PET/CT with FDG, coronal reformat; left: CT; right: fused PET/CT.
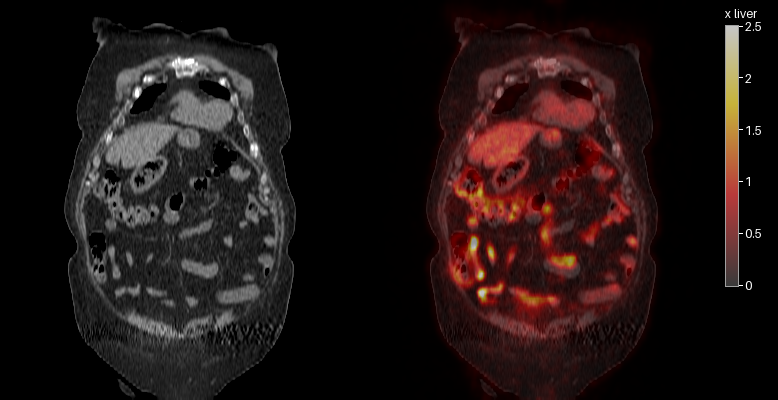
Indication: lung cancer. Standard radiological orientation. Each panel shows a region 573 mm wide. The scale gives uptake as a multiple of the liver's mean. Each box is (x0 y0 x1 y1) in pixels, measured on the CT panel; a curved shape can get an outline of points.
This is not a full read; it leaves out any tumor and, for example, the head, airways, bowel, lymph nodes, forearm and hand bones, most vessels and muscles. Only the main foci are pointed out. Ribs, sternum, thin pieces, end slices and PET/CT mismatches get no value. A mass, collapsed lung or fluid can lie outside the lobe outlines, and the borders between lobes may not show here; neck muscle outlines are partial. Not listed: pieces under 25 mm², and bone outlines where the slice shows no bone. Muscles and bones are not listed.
The plane lies in the front part of the trunk.
Liver (105 125 178 168): here 0.9 times the whole liver's mean. Right middle lobe at (130 94 155 111). Left upper lobe: (201 81 229 99). Right upper lobe: (143 84 164 93). Stomach, (130 156 166 193) and (177 128 200 149), mean uptake 0.5 times the liver's. Myocardium at (211 103 230 124). Right ventricle (171 91 221 130): mean uptake 0.6 times the liver's.
There is also increased uptake at (108 237 114 249), (117 291 123 296), (117 272 121 277), (127 250 130 252) and (206 259 209 261) (highest among them: peak above 2.5 times the liver's mean, the top of the scale), outside the named organs.